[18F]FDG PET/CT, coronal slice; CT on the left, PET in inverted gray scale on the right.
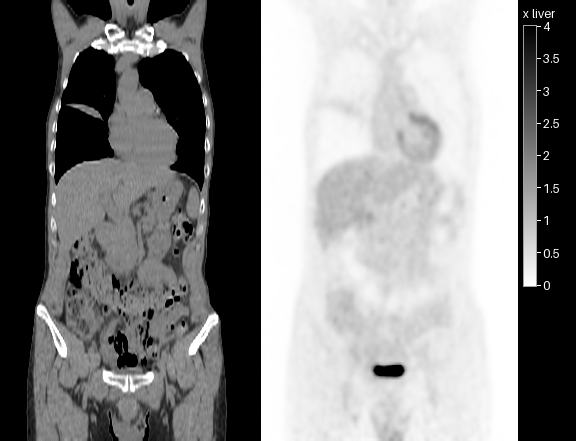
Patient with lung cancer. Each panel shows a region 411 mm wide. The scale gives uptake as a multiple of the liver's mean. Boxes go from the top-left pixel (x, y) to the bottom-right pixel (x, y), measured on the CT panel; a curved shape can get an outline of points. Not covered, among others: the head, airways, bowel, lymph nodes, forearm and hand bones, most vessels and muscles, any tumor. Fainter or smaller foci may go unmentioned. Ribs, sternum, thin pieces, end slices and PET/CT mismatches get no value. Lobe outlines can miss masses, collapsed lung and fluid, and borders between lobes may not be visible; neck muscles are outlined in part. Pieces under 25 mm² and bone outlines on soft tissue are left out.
The plane lies in the middle of the trunk.
The urinary bladder is at (127, 369) to (141, 374). Liver (56, 160) to (173, 252): here 1.0 times the whole liver's mean. The left lower lobe is at (171, 147) to (203, 187), mean uptake 0.2 times the liver's. Right lower lobe, (55, 106) to (112, 180), mean uptake 0.1 times the liver's. Right middle lobe: (96, 106) to (110, 121). The left upper lobe is at (139, 50) to (205, 155), mean uptake 0.2 times the liver's. The right upper lobe is at (62, 50) to (115, 105), mean uptake 0.2 times the liver's. Pancreas (105, 213) to (132, 243) and (142, 210) to (154, 227): mean uptake 0.7 times the liver's. The spleen is at (187, 188) to (198, 215), mean uptake 0.5 times the liver's. Stomach (149, 178) to (182, 259): mean uptake 0.8 times the liver's. Myocardium: outline (148, 119) (164, 119) (165, 122) (169, 122) (175, 128) (178, 134) (176, 159) (170, 165) (152, 165) (151, 162) (142, 162) (138, 153) (135, 152) (136, 131) (143, 152) (148, 156) (149, 160) (153, 160) (154, 163) (166, 163) (173, 155) (174, 138) (169, 128) (165, 124) (150, 124). Right atrium (106, 106) to (133, 152): mean uptake 0.7 times the liver's. Left ventricle (135, 119) to (173, 162): mean uptake 0.9 times the liver's. The right ventricle is at outline (134, 134) (134, 152) (137, 153) (141, 162) (131, 162) (130, 159) (125, 159) (124, 153) (133, 143), mean uptake 0.6 times the liver's. Aorta (119, 69) to (142, 124): mean uptake 0.7 times the liver's. Left external iliac or femoral artery at (161, 350) to (167, 362). The right external iliac or femoral artery is at (89, 344) to (94, 356). Left external iliac or femoral vein at (157, 360) to (164, 374). The right external iliac or femoral vein is at (90, 353) to (99, 371). Portal and splenic vein at (105, 197) to (115, 215). Pulmonary artery (138, 88) to (154, 112): mean uptake 0.7 times the liver's. Left gluteus medius at (214, 350) to (216, 356). Right gluteus medius at (35, 335) to (43, 365). Left gluteus minimus: (207, 328) to (214, 343) and (204, 347) to (208, 356). The right gluteus minimus is at (42, 322) to (53, 359), mean uptake 0.3 times the liver's. Left iliopsoas (169, 328) to (200, 390): mean uptake 0.4 times the liver's. Right iliopsoas (59, 325) to (87, 387): mean uptake 0.4 times the liver's. The left ilium is at outline (213, 313) (217, 316) (216, 324) (209, 328) (206, 337) (198, 344) (195, 352) (189, 352) (193, 341) (201, 334) (207, 319), mean uptake 0.3 times the liver's. Left pubic bone, (130, 372) to (153, 393), mean uptake 0.7 times the liver's. Right ilium outline (41, 303) (41, 306) (47, 310) (50, 321) (55, 325) (56, 331) (66, 347) (66, 356) (61, 356) (57, 349) (48, 322) (41, 318) (40, 315) (37, 315) (37, 307) (40, 307): mean uptake 0.4 times the liver's. The right pubic bone is at (103, 372) to (127, 390), mean uptake 0.8 times the liver's. The left clavicle is at (137, 28) to (153, 40), mean uptake 0.3 times the liver's. The right clavicle is at (105, 25) to (123, 43), mean uptake 0.4 times the liver's. Sternum: (113, 38) to (148, 55). Right ribs: (92, 41) to (102, 49) and (74, 53) to (77, 62) and (63, 78) to (66, 87) and (56, 103) to (60, 112) and (53, 122) to (56, 130) and (51, 141) to (55, 149) and (50, 163) to (54, 174) and (52, 194) to (55, 205) and (51, 219) to (53, 224). Left ribs at (159, 41) to (164, 49) and (183, 53) to (187, 58) and (195, 72) to (200, 80) and (203, 97) to (205, 105) and (206, 116) to (208, 127) and (204, 141) to (208, 152) and (204, 166) to (208, 177) and (201, 200) to (203, 209).
Increased uptake in or close to the urinary bladder lies at (111, 366) to (143, 377); peak over 4 x liver, where the scale ends.